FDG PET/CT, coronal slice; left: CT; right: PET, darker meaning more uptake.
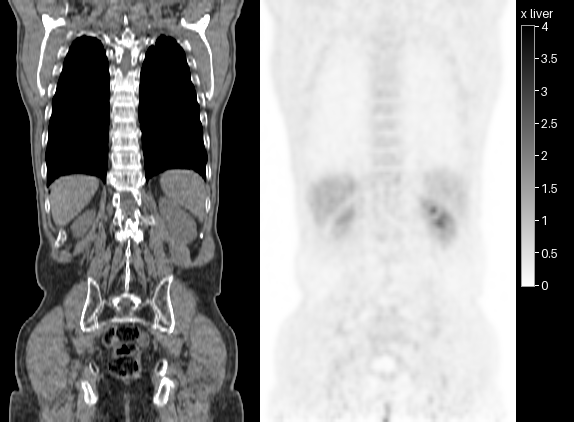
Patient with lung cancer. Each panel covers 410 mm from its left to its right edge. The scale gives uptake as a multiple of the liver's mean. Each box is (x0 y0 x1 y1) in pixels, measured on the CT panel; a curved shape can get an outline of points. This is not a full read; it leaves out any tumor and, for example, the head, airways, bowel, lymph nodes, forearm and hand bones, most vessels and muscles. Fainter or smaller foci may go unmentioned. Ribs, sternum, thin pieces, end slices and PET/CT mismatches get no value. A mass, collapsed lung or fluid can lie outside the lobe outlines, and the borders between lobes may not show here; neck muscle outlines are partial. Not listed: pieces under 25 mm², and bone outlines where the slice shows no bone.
The plane lies in the back part of the trunk.
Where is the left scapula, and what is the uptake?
Outline 203,16 208,16 205,40 210,50 213,75 213,90 210,99 207,99 206,96 207,91 211,90 210,56 206,44 203,43 200,34 196,30 190,30 189,27 184,27 182,24 182,22 186,22 187,25 195,25; mean uptake 0.4 times the liver's.
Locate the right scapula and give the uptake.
Outline 42,16 50,16 51,19 63,19 64,24 61,24 60,27 54,27 47,38 38,72 38,80 44,93 39,93 37,72 42,41 45,37; mean uptake 0.4 times the liver's.
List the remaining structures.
Right lower lobe: (45 59 109 183); mean uptake 0.2 times the liver's
Right deep back muscles: (89 228 123 296) and (105 6 123 37); mean uptake 0.3 times the liver's
Left gluteus medius: (170 281 197 333); mean uptake 0.3 times the liver's
Left gluteus maximus: (168 316 225 421); mean uptake 0.3 times the liver's
Right kidney: (71 209 95 237); mean uptake 1.3 times the liver's
Left kidney: (165 206 193 233); mean uptake 1.6 times the liver's
Right gluteus maximus: (26 309 74 421); mean uptake 0.3 times the liver's
Left hip bone: (154 359 173 405); mean uptake 0.2 times the liver's
Spleen: (160 172 205 221); mean uptake 0.8 times the liver's
Left ribs: (146 38 153 43) and (178 38 190 49) and (139 50 144 58) and (187 59 195 68) and (135 66 139 77) and (191 75 199 83) and (135 81 138 93) and (197 94 205 105) and (200 113 206 124) and (138 128 140 137) and (204 134 208 149) and (206 166 210 177) and (206 200 209 212) and (200 234 202 237)
Left deep back muscles: (132 231 169 287) and (129 6 147 37); mean uptake 0.3 times the liver's
Left ilium: (152 278 174 333); mean uptake 0.3 times the liver's
Right upper lobe: (62 34 107 71); mean uptake 0.2 times the liver's
Right hip bone: (89 366 92 371)
Right ischium: (81 381 96 405)
Right gluteus medius: (64 281 86 324); mean uptake 0.3 times the liver's
Vertebrae (parts of 16 levels): (124 16 127 24) and (121 28 133 40) and (107 34 144 52) and (115 50 121 62) and (131 50 137 68) and (114 69 134 87) and (112 88 135 102) and (112 103 135 118) and (112 119 137 133) and (112 134 138 149) and (112 150 140 168) and (110 169 140 190) and (132 191 140 202) and (113 194 119 205) and (113 209 120 224) and (119 209 154 240) and (115 231 118 240) and (138 231 142 240) and (126 241 129 258) and (126 259 129 277) and (125 278 128 290); mean uptake 0.6 times the liver's
Liver: (50 175 98 227); here 1.0 times the whole liver's mean
Sacrum: (96 294 156 327); mean uptake 0.4 times the liver's
Right ilium: (80 278 101 330); mean uptake 0.3 times the liver's
Left lower lobe: (139 50 207 180); mean uptake 0.2 times the liver's
Right ribs: (67 31 79 37) and (93 31 105 40) and (58 47 67 58) and (107 47 113 55) and (53 66 61 74) and (109 66 115 74) and (110 81 113 87) and (48 84 55 96) and (45 106 50 118) and (42 131 47 146) and (42 163 45 177) and (107 178 112 183) and (45 200 49 212) and (59 231 65 237)
Left upper lobe: (148 34 184 55)
Increased uptake in or close to the left kidney lies at (172 209 174 212) and (178 219 182 224); brightest of these: peak uptake 2.2 times the liver's mean.